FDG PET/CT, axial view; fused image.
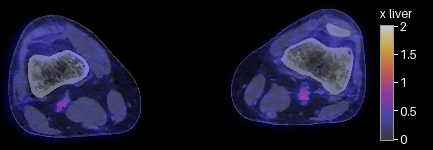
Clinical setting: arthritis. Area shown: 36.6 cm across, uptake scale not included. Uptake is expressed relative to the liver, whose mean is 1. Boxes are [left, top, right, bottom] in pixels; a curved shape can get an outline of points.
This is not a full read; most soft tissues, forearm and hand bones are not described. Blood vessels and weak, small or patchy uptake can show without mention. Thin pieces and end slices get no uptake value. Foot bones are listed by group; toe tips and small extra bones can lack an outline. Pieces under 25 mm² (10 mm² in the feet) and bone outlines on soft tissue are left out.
Level of the knees.
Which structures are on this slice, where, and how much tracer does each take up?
Left femur [279, 36, 354, 94]: mean uptake 0.1 times the liver's. The right femur is at [27, 49, 89, 97], mean uptake 0.1 times the liver's. The left patella is at [327, 21, 352, 35].